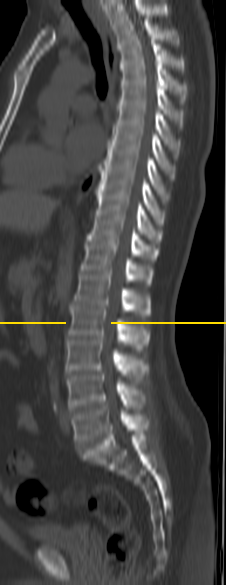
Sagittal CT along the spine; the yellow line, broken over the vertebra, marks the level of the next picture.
The line crosses the L2 vertebral body.
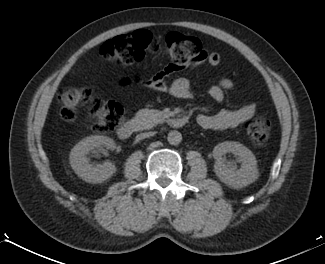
Axial CT, soft-tissue window.
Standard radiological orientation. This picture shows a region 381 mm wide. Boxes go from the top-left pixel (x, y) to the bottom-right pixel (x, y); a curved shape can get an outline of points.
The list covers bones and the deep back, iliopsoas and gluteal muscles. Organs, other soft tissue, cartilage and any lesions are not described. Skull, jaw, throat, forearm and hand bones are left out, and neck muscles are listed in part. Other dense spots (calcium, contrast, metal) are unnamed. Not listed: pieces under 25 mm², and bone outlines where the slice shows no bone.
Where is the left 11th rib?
At (273, 160) to (280, 176).
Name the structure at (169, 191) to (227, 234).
Left deep back muscles.
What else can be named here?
Right psoas: (125, 153) to (140, 179)
L2 vertebra: (135, 149) to (197, 198)
Left 12th rib: (244, 197) to (253, 202)
Right deep back muscles: (97, 192) to (159, 232)
Left psoas: (187, 152) to (204, 181)